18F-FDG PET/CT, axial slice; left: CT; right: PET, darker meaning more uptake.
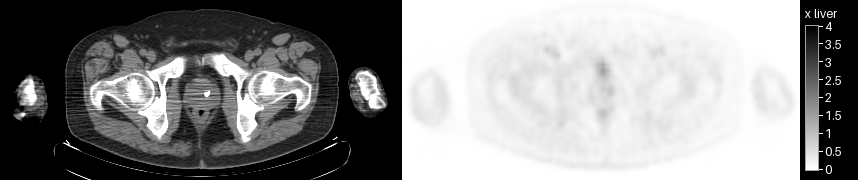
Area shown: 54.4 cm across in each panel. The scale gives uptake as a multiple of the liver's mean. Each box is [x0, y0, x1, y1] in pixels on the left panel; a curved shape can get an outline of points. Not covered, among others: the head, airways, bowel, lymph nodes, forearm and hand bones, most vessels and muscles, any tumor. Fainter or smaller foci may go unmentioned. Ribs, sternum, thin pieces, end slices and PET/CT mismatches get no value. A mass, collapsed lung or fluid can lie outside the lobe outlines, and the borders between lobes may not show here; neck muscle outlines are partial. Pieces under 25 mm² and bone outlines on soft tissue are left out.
The slice passes through the pelvis.
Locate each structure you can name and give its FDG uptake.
On this slice:
Urinary bladder: [193, 61, 210, 87]; peak uptake 1.6 times the liver's mean
Left femoral artery: [254, 48, 261, 54]
Right femoral artery: [140, 49, 145, 55]
Left femoral vein: [244, 50, 253, 60]
Right femoral vein: [146, 51, 155, 61]
Left gluteus maximus: outline 299,113 306,114 302,127 264,148 243,153 222,155 214,153 213,149 219,143 247,143 271,126; mean uptake 0.2 times the liver's
Right gluteus maximus: outline 91,111 130,125 148,141 183,145 187,153 183,156 151,153 109,137 96,129 90,117; mean uptake 0.3 times the liver's
Right gluteus medius: [86, 70, 93, 80]
Left iliopsoas: [258, 49, 282, 70]; mean uptake 0.3 times the liver's
Right iliopsoas: [122, 50, 141, 67]; mean uptake 0.4 times the liver's
Left acetabulum, superior pubic ramus and ischium: outline 214,55 223,55 246,73 241,82 240,95 242,97 248,95 263,107 254,114 256,125 247,141 242,141 237,127 237,82 232,75 220,73 216,61 210,57; mean uptake 0.3 times the liver's
Right acetabulum, superior pubic ramus and ischium: outline 177,58 184,60 183,69 178,76 170,78 165,84 167,125 158,138 147,126 147,118 139,113 150,106 161,94 158,82 152,79 147,71 165,66; mean uptake 0.5 times the liver's
Left femur: [248, 70, 310, 109]; mean uptake 0.2 times the liver's
Right femur: [90, 73, 154, 110]; mean uptake 0.3 times the liver's